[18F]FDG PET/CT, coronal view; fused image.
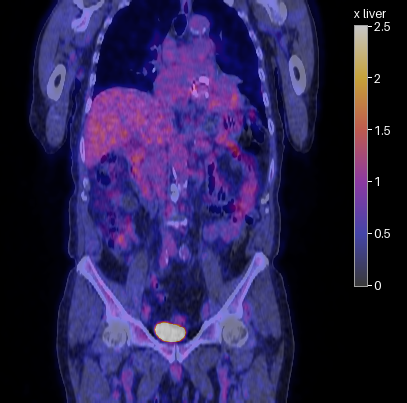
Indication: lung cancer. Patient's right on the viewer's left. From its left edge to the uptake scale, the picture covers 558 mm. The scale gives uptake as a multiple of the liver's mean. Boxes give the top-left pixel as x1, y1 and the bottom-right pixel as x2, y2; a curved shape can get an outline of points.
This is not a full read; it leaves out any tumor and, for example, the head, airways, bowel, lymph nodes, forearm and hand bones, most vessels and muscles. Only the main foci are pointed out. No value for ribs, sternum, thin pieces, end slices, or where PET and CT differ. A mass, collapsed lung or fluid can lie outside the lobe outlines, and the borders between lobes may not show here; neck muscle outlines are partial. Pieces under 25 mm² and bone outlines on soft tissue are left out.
The plane lies in the middle of the trunk.
The bladder is at x1=154 y1=325 x2=183 y2=340, peak above the display maximum of 2.5 x liver. The gallbladder is at x1=120 y1=147 x2=123 y2=149. The right kidney is at x1=111 y1=194 x2=125 y2=205. Liver, x1=84 y1=87 x2=173 y2=168, mean uptake on this slice 1.0 times the whole liver's mean. Lower lobe of the right lung: x1=97 y1=78 x2=149 y2=90. Middle lobe of the right lung, x1=95 y1=59 x2=152 y2=86, about 0.3 x liver. The upper lobe of the left lung is at outline 196,0 222,0 226,6 234,9 242,24 245,25 256,53 256,71 254,74 258,75 259,78 259,90 257,93 263,103 265,118 261,118 260,109 253,105 250,97 240,90 239,84 243,83 243,78 239,77 238,74 229,74 228,71 223,71 219,65 216,56 219,56 222,62 230,61 229,56 224,55 224,44 227,43 226,37 215,36 214,33 210,33 210,28 213,24 212,19 207,15 206,11 202,11 201,15 200,11 196,11 194,8, about 0.3 x liver. Upper lobe of the right lung x1=99 y1=0 x2=179 y2=61: about 0.2 x liver. Pancreas x1=196 y1=141 x2=212 y2=152 and x1=142 y1=156 x2=149 y2=171: about 0.8 x liver. Stomach with its contents, x1=190 y1=112 x2=241 y2=146, about 0.8 x liver. Heart muscle outline 217,72 225,72 226,75 232,75 237,81 239,93 243,97 242,105 239,108 232,108 231,111 205,111 204,108 198,108 195,105 194,97 199,103 205,103 206,106 228,106 229,103 233,102 234,97 231,87 223,77 214,77: about 0.7 x liver. Left atrium, x1=171 y1=62 x2=211 y2=93, about 0.8 x liver. The right atrium is at x1=155 y1=75 x2=185 y2=108, about 0.8 x liver. Left ventricle, x1=196 y1=78 x2=233 y2=105, about 0.9 x liver. The aorta is at x1=169 y1=141 x2=188 y2=196 and x1=189 y1=16 x2=208 y2=30, about 0.8 x liver. The left common iliac artery is at x1=179 y1=244 x2=188 y2=258. The left external iliac artery is at x1=203 y1=303 x2=207 y2=308. Right iliac artery: x1=159 y1=250 x2=166 y2=268. The right external iliac artery is at x1=145 y1=306 x2=149 y2=311. The left external iliac or femoral vein is at x1=200 y1=309 x2=208 y2=321. Left common iliac vein: x1=169 y1=244 x2=176 y2=255. The right external iliac or femoral vein is at x1=141 y1=309 x2=147 y2=321. Right common iliac vein at x1=163 y1=244 x2=168 y2=249. The IVC is at x1=150 y1=141 x2=165 y2=215 and x1=162 y1=103 x2=173 y2=118 and x1=163 y1=228 x2=171 y2=240, about 0.8 x liver. Portal or splenic vein: x1=132 y1=134 x2=146 y2=146. Pulmonary artery, x1=174 y1=41 x2=208 y2=58, about 0.7 x liver. The left gluteus medius is at x1=255 y1=272 x2=276 y2=324, about 0.3 x liver. Right gluteus medius x1=68 y1=284 x2=87 y2=333: about 0.4 x liver. Left gluteus minimus, x1=246 y1=278 x2=262 y2=327, about 0.4 x liver. The right gluteus minimus is at x1=86 y1=281 x2=100 y2=321, about 0.4 x liver. Left iliopsoas muscle, outline 206,250 207,253 211,253 214,256 223,284 228,284 233,278 237,278 238,275 242,274 243,269 248,266 246,274 234,287 234,290 231,291 218,311 210,311 209,308 207,284 202,265 202,253 205,253 and x1=232 y1=350 x2=250 y2=371, about 0.3 x liver. Right iliopsoas muscle, x1=101 y1=256 x2=146 y2=318 and x1=103 y1=353 x2=119 y2=374, about 0.5 x liver. Left iliac bone, acetabulum and superior pubic ramus, outline 255,253 262,253 267,259 267,265 261,271 257,271 248,284 248,290 241,303 241,318 230,318 229,321 225,322 220,340 213,340 212,343 199,343 198,346 194,346 184,356 182,361 178,361 177,347 184,347 189,341 194,341 202,325 218,315 218,312 221,311 229,297 232,296 238,284 246,277, about 0.6 x liver. The right iliac bone, acetabulum and superior pubic ramus are at outline 83,256 88,256 94,271 102,283 108,287 108,290 113,294 121,308 124,309 126,315 130,316 131,319 135,319 136,322 141,322 154,341 158,341 159,344 166,344 167,347 173,347 173,361 169,361 165,355 158,352 153,346 139,346 138,343 128,343 124,331 120,327 113,327 112,324 109,324 106,318 106,303 103,302 92,281 77,271 78,262 81,261, about 0.6 x liver. The left femur is at x1=223 y1=322 x2=248 y2=346, about 0.2 x liver. The right femur is at x1=103 y1=325 x2=126 y2=349, about 0.3 x liver. Left humerus x1=289 y1=56 x2=305 y2=96: about 0.2 x liver. The right humerus is at x1=47 y1=66 x2=64 y2=99, about 0.3 x liver. Left scapula x1=256 y1=0 x2=286 y2=24: about 0.4 x liver. Right scapula x1=72 y1=0 x2=101 y2=30: about 0.6 x liver. The right ribs are at x1=118 y1=3 x2=128 y2=8 and x1=104 y1=19 x2=110 y2=27 and x1=98 y1=34 x2=102 y2=43 and x1=93 y1=53 x2=98 y2=65 and x1=89 y1=75 x2=95 y2=86 and x1=86 y1=97 x2=90 y2=111 and x1=80 y1=137 x2=83 y2=161 and x1=84 y1=178 x2=86 y2=186. Left ribs: x1=224 y1=0 x2=232 y2=5 and x1=238 y1=12 x2=247 y2=21 and x1=249 y1=31 x2=256 y2=40 and x1=257 y1=50 x2=261 y2=58 and x1=259 y1=69 x2=264 y2=80 and x1=263 y1=94 x2=267 y2=105 and x1=268 y1=119 x2=272 y2=133 and x1=269 y1=159 x2=272 y2=180.